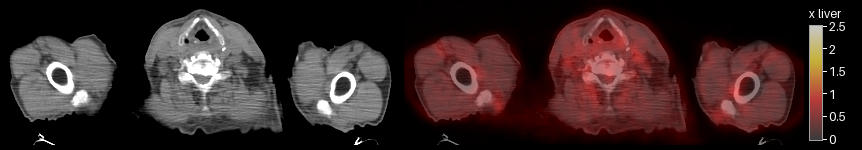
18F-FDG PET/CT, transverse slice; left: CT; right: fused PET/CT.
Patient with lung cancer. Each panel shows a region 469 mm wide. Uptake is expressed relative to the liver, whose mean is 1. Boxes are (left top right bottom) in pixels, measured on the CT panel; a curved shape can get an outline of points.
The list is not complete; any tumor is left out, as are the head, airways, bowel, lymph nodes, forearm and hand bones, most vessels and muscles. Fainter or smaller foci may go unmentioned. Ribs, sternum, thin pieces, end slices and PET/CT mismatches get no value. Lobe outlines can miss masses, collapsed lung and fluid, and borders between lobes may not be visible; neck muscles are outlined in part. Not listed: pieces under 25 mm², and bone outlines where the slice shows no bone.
Lower neck.
Anatomy and uptake:
- Left paraspinal muscles (part): (212 88 229 109); about 0.6 x liver
- Right paraspinal muscles (part): (174 88 193 108); about 0.6 x liver
- Left humerus: (330 71 355 102); about 0.4 x liver
- Right humerus: (46 61 72 92); about 0.2 x liver
- Left scapula: (319 101 330 113)
- Right scapula: (73 91 85 104)
- Cervical vertebrae (parts of two levels): (179 54 219 74) and (198 68 230 88) and (179 72 193 79) and (179 77 195 83) and (199 86 209 92); about 0.6 x liver